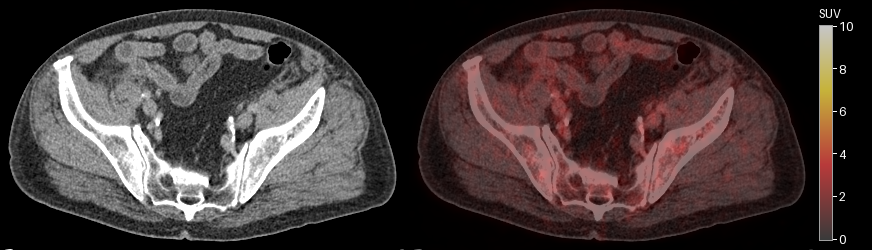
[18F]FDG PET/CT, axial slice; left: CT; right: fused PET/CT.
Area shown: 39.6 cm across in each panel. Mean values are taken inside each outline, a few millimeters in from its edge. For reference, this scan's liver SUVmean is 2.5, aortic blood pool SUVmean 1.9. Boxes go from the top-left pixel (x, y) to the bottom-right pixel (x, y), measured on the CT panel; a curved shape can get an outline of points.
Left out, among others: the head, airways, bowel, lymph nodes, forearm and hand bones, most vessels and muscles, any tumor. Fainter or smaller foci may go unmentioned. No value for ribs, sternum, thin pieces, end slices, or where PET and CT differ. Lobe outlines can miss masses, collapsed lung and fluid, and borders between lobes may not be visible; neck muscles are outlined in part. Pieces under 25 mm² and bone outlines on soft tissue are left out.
The slice passes through the pelvis.
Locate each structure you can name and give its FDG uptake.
| Structure | Location | Uptake |
|---|---|---|
| left iliac artery | (248, 103) to (254, 111) | - |
| right iliac artery | (142, 91) to (150, 97) | - |
| left iliac vein | (237, 112) to (251, 128) | - |
| right iliac vein | (143, 98) to (156, 114) | - |
| left deep back muscles | (200, 209) to (219, 222) | - |
| right deep back muscles | (155, 204) to (181, 217) | - |
| left gluteus maximus | (235, 175) to (361, 222) | SUVmean 0.7 |
| right gluteus maximus | (46, 163) to (139, 216) | SUVmean 0.7 |
| left gluteus medius | (274, 100) to (362, 180) | SUVmean 0.9 |
| right gluteus medius | outline (37, 106) (42, 107) (68, 137) (104, 157) (110, 163) (110, 171) (91, 173) (46, 153) (38, 143) (32, 123) | SUVmean 0.8 |
| left gluteus minimus | outline (332, 91) (342, 92) (350, 98) (335, 126) (308, 150) (294, 153) (292, 149) (322, 122) (325, 100) | SUVmean 1.1 |
| right gluteus minimus | outline (51, 77) (56, 84) (61, 110) (90, 143) (66, 133) (52, 117) (46, 100) (46, 81) | SUVmean 0.9 |
| left iliopsoas | (254, 74) to (321, 128) | SUVmean 1.1 |
| right iliopsoas | (74, 75) to (139, 123) | SUVmean 1.2 |
| left ilium | outline (320, 87) (324, 89) (324, 99) (315, 130) (275, 163) (254, 193) (240, 202) (246, 154) (255, 135) (287, 123) | SUVmean 1.6 |
| right ilium | outline (66, 57) (71, 57) (71, 80) (87, 113) (109, 126) (130, 129) (131, 139) (144, 161) (139, 199) (126, 187) (105, 152) (66, 116) (54, 66) | SUVmean 1.4 |
| sacrum | outline (137, 131) (147, 138) (155, 157) (172, 169) (181, 167) (185, 172) (207, 178) (207, 188) (211, 192) (225, 187) (228, 167) (245, 146) (236, 203) (225, 210) (203, 207) (188, 220) (181, 208) (171, 203) (152, 202) (143, 183) (146, 161) (135, 140) | SUVmean 1.5 |